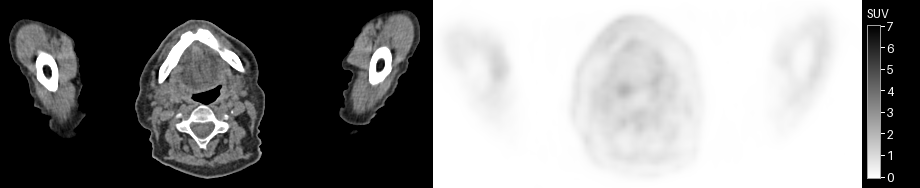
[18F]FDG PET/CT, axial view; left: CT; right: PET, darker meaning more uptake.
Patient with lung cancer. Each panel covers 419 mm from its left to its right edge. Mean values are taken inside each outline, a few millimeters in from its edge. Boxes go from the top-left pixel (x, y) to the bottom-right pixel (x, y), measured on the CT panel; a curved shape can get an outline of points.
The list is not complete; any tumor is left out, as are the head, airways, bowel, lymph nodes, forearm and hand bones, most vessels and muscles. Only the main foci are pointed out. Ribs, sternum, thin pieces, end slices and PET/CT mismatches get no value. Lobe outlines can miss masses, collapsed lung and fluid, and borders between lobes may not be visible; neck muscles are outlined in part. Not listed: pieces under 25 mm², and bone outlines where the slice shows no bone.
Level of the middle cervical spine.
Left humerus (369, 46) to (390, 85): SUVmean 0.7. The right humerus is at (36, 52) to (58, 92), SUVmean 0.3. Cervical vertebra, outline (203, 105) (210, 108) (218, 122) (227, 123) (228, 127) (225, 132) (215, 133) (205, 147) (200, 147) (190, 133) (181, 132) (177, 125) (188, 120) (192, 111), SUVmean 1.2.